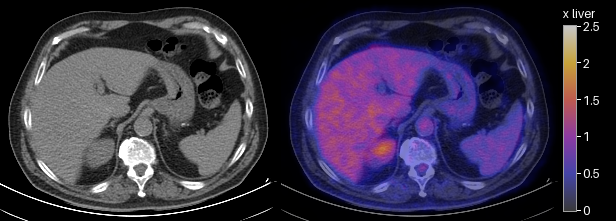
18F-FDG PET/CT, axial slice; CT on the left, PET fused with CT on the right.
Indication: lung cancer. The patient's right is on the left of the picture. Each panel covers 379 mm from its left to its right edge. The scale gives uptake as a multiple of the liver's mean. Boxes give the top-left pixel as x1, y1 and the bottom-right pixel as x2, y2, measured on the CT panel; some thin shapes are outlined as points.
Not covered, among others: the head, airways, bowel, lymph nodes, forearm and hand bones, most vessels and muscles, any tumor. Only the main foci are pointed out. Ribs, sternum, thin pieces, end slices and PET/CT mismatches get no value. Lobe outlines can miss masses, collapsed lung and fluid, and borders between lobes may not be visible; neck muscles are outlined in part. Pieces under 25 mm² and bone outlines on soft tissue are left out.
Abdominal level.
Left adrenal gland at x1=163 y1=123 x2=168 y2=135. Right adrenal gland: x1=106 y1=119 x2=117 y2=129. Right kidney, x1=85 y1=138 x2=113 y2=167, mean uptake 1.3 times the liver's. The liver is at x1=32 y1=47 x2=162 y2=181, mean uptake on this slice 1.0 times the whole liver's mean. Spleen, x1=179 y1=101 x2=241 y2=175, mean uptake 0.7 times the liver's. Stomach, x1=152 y1=62 x2=195 y2=124, mean uptake 0.6 times the liver's. Aorta, x1=133 y1=118 x2=152 y2=135, mean uptake 0.8 times the liver's. The inferior vena cava is at x1=111 y1=104 x2=129 y2=117, mean uptake 0.8 times the liver's. Portal and splenic vein: x1=98 y1=80 x2=104 y2=92. Left deep back muscles, x1=146 y1=178 x2=181 y2=197, mean uptake 0.3 times the liver's. Right deep back muscles x1=103 y1=180 x2=136 y2=200: mean uptake 0.4 times the liver's. The vertebrae (parts of two levels) are at x1=120 y1=138 x2=154 y2=174 and outline 146,173 151,173 151,176 143,184 143,195 140,195 139,186 130,177 130,175 134,174 137,177 142,177. The right ribs are at x1=35 y1=63 x2=44 y2=84 and x1=25 y1=111 x2=30 y2=127 and x1=38 y1=161 x2=57 y2=180 and x1=92 y1=183 x2=108 y2=192. The left ribs are at x1=236 y1=60 x2=245 y2=76 and x1=246 y1=101 x2=251 y2=116 and x1=232 y1=144 x2=245 y2=162 and x1=180 y1=181 x2=204 y2=188.